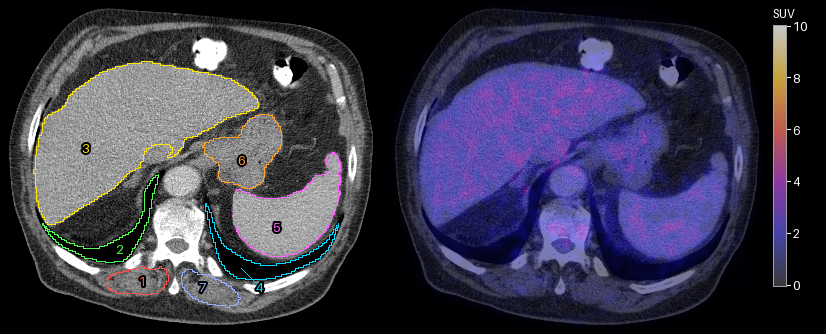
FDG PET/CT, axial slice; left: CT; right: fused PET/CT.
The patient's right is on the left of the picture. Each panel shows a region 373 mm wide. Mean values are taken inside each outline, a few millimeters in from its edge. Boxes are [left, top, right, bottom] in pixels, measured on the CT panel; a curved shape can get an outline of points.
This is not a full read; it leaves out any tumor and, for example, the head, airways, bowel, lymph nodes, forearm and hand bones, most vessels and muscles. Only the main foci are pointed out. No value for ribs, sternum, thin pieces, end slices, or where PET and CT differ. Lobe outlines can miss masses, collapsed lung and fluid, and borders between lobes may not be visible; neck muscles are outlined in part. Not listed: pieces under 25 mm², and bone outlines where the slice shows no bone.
Lower chest and upper abdomen.
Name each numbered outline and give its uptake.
1: right paraspinal muscles, mean SUV 1.0
2: lower lobe of the right lung
3: liver, mean SUV 2.5
4: lower lobe of the left lung, mean SUV 0.8, well below the liver
5: spleen, mean SUV 2.2, similar to the liver
6: stomach with its contents, mean SUV 2.0, below the liver
7: left paraspinal muscles, mean SUV 0.8
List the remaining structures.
Right adrenal: [124, 166, 144, 187]
Aorta: [162, 165, 200, 196]; mean SUV 2.0, below the liver
IVC: [144, 145, 171, 162]; mean SUV 2.4, similar to the liver
Vertebrae (parts of two levels): [149, 206, 203, 271] and [169, 279, 178, 293]; mean SUV 2.5
Right ribs: [28, 108, 40, 151] and outline 56,246 88,266 97,268 97,273 87,272 65,261 56,250 and [125, 254, 140, 267]
Left ribs: [336, 97, 345, 104] and [349, 148, 355, 181] and [207, 258, 221, 275] and outline 304,271 306,273 295,281 272,290 255,293 244,287 244,285 268,285